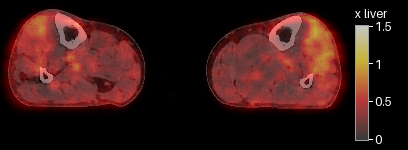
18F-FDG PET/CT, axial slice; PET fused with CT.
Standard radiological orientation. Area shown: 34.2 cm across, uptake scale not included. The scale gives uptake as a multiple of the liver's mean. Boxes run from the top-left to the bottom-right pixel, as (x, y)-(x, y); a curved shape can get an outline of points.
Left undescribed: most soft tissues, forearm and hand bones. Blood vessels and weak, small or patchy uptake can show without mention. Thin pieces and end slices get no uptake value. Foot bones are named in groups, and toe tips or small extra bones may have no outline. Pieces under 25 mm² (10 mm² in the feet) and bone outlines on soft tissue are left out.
Lower legs.
The left fibula is at (300, 74)-(312, 87). Right fibula: (40, 68)-(53, 82). Left tibia, (269, 15)-(302, 50), about 0.2 x liver. The right tibia is at (54, 12)-(87, 48), about 0.2 x liver.